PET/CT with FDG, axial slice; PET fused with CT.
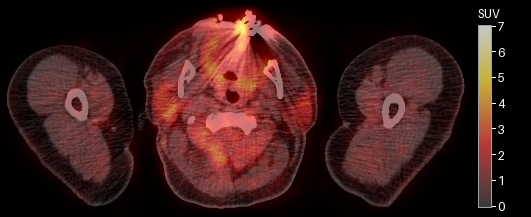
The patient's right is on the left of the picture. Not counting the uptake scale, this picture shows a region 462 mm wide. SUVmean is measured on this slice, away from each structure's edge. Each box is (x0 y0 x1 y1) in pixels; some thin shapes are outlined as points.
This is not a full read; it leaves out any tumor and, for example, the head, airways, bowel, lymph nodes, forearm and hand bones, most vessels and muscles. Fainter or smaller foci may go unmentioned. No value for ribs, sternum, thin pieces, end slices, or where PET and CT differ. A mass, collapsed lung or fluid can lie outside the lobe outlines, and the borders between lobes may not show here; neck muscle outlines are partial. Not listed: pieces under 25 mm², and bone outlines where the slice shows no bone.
Level of the upper cervical spine.
Anatomy and uptake:
Left humerus: (382 92 404 127); SUVmean about 0.8
Right humerus: (65 88 87 119); SUVmean about 1.0
Cervical vertebrae (parts of two levels): (211 112 255 133) and (207 114 212 127) and (188 117 193 122); SUVmean about 2.3
Focal uptake at the level of the upper neck, over 4 cm in front of the spine, at (233 16 247 51): peak SUV 5.3 in this picture. Focal uptake at the level of the upper neck, over 4 cm in front of the spine, at (204 36 224 84): peak SUV 3.8 in this picture. A focus of increased uptake lies at the level of the upper neck, right of the midline, behind the spine, at (208 145 224 162); peak SUV 3.7 in this picture. Focal uptake at the level of the upper neck, over 4 cm in front of the spine, left of the midline, at (263 60 270 67): peak SUV 3.5 in this picture. A focus of increased uptake lies at the level of the upper neck, far right of the midline, at (161 102 176 119); peak SUV 3.5 in this picture. There is a focus of increased uptake at the level of the upper neck, left of the midline, in front of the spine (peak SUV 3.4 in this picture), at (259 70 263 75).